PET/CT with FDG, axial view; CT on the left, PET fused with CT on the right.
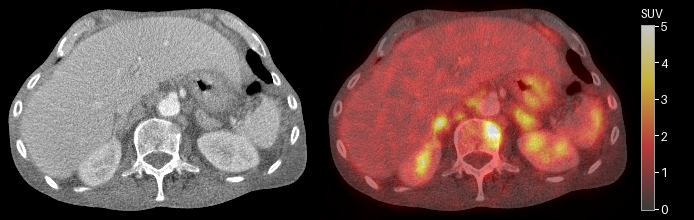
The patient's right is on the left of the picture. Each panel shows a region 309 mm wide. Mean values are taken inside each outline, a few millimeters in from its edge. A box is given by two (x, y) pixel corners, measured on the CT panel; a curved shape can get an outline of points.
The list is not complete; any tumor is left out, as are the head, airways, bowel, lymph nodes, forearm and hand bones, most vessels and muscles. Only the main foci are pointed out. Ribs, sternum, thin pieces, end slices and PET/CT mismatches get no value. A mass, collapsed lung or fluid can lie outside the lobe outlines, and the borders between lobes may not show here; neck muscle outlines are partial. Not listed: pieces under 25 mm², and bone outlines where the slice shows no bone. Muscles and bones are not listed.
Abdomen.
Structures:
- Left adrenal gland: (195, 110)-(210, 127)
- Right adrenal gland: (112, 117)-(125, 138)
- Left kidney: (198, 131)-(257, 170); SUVmean 2.4
- Right kidney: (78, 137)-(120, 186); SUVmean 2.5
- Liver: (21, 17)-(239, 178); SUVmean 1.4
- Left lower lobe: (247, 50)-(268, 78)
- Spleen: (237, 100)-(277, 147); SUVmean 1.7
- Stomach: (194, 73)-(234, 113); SUVmean 2.3
- Aorta: (158, 97)-(179, 116); SUVmean 1.4
- Inferior vena cava: (115, 94)-(139, 118); SUVmean 1.4
A focus of increased uptake lies in the spine, at (166, 123)-(178, 139); peak above SUV 5, the top of the scale.